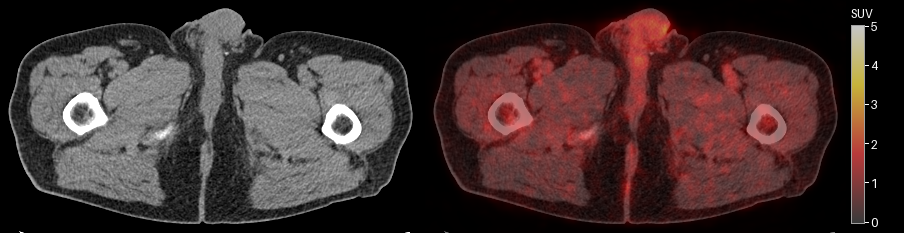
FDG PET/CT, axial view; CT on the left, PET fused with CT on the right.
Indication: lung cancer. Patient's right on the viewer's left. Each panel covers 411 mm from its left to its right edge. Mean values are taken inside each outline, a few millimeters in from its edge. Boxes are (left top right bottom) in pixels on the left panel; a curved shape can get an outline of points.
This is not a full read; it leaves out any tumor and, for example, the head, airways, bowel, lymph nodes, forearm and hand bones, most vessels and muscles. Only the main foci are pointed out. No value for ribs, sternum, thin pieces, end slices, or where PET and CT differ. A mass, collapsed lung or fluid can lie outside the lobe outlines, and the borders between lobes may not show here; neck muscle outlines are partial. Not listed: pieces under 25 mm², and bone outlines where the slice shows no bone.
Upper thighs.
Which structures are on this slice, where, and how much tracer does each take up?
The left gluteus maximus is at (254 155 359 205), mean SUV 0.7. Right gluteus maximus (57 149 159 200): mean SUV 0.6. Right ischium at (157 127 169 137). The left femur is at (322 104 361 144), mean SUV 1.1. Right femur (63 92 109 134): mean SUV 1.1.